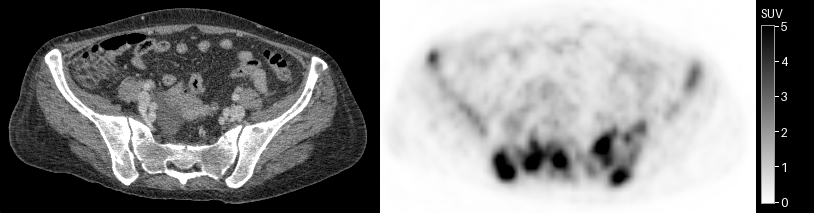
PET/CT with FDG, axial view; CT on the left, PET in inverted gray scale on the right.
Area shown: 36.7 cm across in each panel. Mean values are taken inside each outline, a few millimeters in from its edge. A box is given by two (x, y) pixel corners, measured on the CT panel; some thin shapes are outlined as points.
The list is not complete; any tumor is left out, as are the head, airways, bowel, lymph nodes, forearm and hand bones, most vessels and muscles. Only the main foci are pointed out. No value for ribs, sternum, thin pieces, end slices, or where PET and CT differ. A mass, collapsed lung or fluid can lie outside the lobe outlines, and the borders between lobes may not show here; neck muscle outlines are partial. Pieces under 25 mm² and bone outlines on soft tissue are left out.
The slice passes through the pelvis.
| Structure | Location | Uptake |
|---|---|---|
| left iliac artery | (231, 94)-(236, 100) | - |
| right iliac artery | (144, 83)-(150, 90) | - |
| left iliac vein | (230, 105)-(244, 119) | - |
| right iliac vein | (139, 92)-(150, 105) | - |
| left paraspinal muscles | (190, 178)-(213, 190) | - |
| right paraspinal muscles | (147, 174)-(176, 188) | mean SUV 1.0 |
| left gluteus maximus | outline (301, 145) (310, 145) (309, 154) (303, 161) (257, 181) (257, 174) (262, 169) | mean SUV 0.5 |
| right gluteus maximus | outline (70, 143) (83, 146) (96, 155) (109, 173) (102, 173) (74, 154) (68, 147) | mean SUV 0.4 |
| left gluteus medius | outline (324, 83) (333, 92) (333, 110) (327, 124) (261, 162) (262, 154) (274, 138) (310, 110) | mean SUV 0.5 |
| right gluteus medius | outline (42, 85) (98, 132) (106, 145) (107, 156) (100, 156) (75, 137) (60, 133) (48, 122) (37, 99) (37, 89) | mean SUV 0.7 |
| left iliopsoas muscle | outline (305, 74) (307, 80) (303, 94) (280, 116) (254, 120) (253, 112) (242, 107) (237, 100) (237, 92) (241, 89) (252, 89) (260, 98) (260, 108) (267, 108) (292, 94) | mean SUV 1.0 |
| right iliacus muscle | outline (68, 81) (72, 81) (82, 91) (106, 98) (118, 106) (120, 111) (102, 113) (94, 110) (73, 93) | mean SUV 1.0 |
| right psoas muscle | (119, 80)-(141, 100) | mean SUV 0.7 |
| left iliac bone | outline (314, 57) (323, 60) (326, 69) (317, 77) (307, 106) (274, 133) (257, 157) (250, 178) (239, 187) (229, 187) (226, 179) (237, 167) (238, 142) (243, 128) (270, 122) (290, 110) (306, 89) | mean SUV 2.7 |
| right iliac bone | outline (54, 48) (61, 56) (65, 84) (83, 105) (102, 116) (127, 120) (130, 130) (128, 150) (138, 174) (130, 184) (123, 184) (112, 172) (111, 154) (99, 128) (56, 86) (45, 61) (46, 54) | mean SUV 2.6 |
| sacrum | (129, 120)-(239, 184) | mean SUV 3.6 |